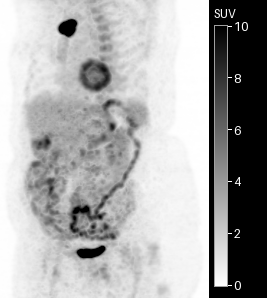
FDG PET maximum intensity projection (MIP), left anterior oblique view, rotated 45°, shoulders to thighs, in inverted gray scale.
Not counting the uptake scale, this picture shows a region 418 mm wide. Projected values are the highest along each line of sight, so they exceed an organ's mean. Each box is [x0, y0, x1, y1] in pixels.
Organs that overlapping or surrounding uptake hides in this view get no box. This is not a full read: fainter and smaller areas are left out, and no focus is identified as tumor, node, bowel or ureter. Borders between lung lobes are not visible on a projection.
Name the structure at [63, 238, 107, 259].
Bladder, peak above the display maximum of SUV 10.
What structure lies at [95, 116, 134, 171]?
Left kidney, SUV up to 6.3 here.
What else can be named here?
Heart: [53, 53, 112, 102]; SUV up to 9.5 here
Liver: [24, 94, 93, 162]; around SUV 3.3 as projected
Spleen: [112, 98, 149, 127]; around SUV 3.1 as projected
There is a focus of increased uptake in the right lung field, in or next to the upper lobe of the right lung (peak above the display maximum of SUV 10), at [56, 18, 78, 37]. There is a focus of increased uptake over the spleen (SUV up to 4.7 here), at [121, 107, 130, 114].
Further areas of uptake project over the abdomen or pelvis at [66, 185, 117, 241], [86, 98, 122, 149], [39, 208, 78, 240], [27, 175, 56, 207], [30, 132, 52, 151] and [30, 160, 50, 177]; highest among them: peak above the display maximum of SUV 10.